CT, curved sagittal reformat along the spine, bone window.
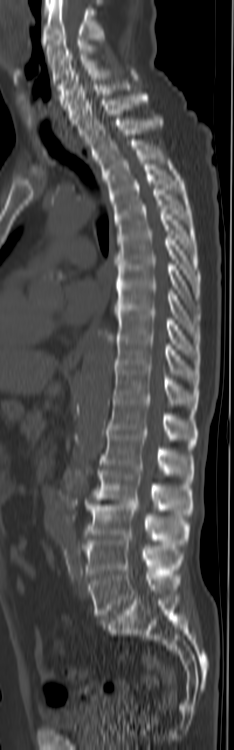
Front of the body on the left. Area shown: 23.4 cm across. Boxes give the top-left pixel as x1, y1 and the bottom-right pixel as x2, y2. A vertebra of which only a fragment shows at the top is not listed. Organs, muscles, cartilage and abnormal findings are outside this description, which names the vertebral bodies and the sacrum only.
The vertebral bodies shown are:
C2: x1=43 y1=0 x2=65 y2=44 (only partly shown)
C3: x1=47 y1=40 x2=67 y2=59
C4: x1=52 y1=59 x2=71 y2=79
C5: x1=60 y1=74 x2=79 y2=95
C6: x1=64 y1=93 x2=87 y2=114
C7: x1=74 y1=110 x2=95 y2=131
T1: x1=87 y1=129 x2=110 y2=151
T2: x1=98 y1=148 x2=122 y2=171
T3: x1=108 y1=170 x2=135 y2=194
T4: x1=111 y1=190 x2=142 y2=214
T5: x1=115 y1=214 x2=149 y2=234
T6: x1=118 y1=235 x2=152 y2=259
T7: x1=118 y1=260 x2=153 y2=284
T8: x1=118 y1=285 x2=155 y2=309
T9: x1=118 y1=310 x2=153 y2=339
T10: x1=116 y1=340 x2=151 y2=369
T11: x1=113 y1=370 x2=149 y2=404
T12: x1=109 y1=405 x2=146 y2=434
L1: x1=102 y1=435 x2=143 y2=469
L2: x1=96 y1=470 x2=139 y2=504
L3: x1=88 y1=505 x2=134 y2=539
L4: x1=87 y1=540 x2=128 y2=574
L5: x1=87 y1=575 x2=131 y2=614
Sacrum and coccyx: x1=103 y1=595 x2=207 y2=739